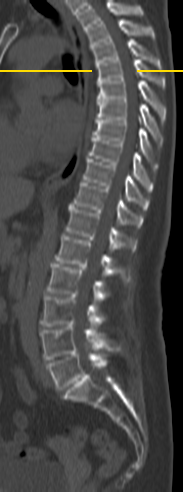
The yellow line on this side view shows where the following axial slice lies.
The slice is at T5.
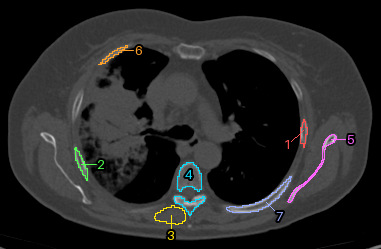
Transverse CT slice, bone window.
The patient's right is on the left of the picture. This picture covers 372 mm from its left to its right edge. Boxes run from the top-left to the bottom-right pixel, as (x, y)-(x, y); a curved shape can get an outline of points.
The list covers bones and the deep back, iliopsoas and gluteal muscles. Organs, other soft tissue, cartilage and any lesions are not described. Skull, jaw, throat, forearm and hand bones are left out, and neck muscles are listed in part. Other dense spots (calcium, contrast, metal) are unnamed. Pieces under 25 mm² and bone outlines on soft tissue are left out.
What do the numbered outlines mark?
1: left 5th rib
2: right 5th rib
3: right deep back muscles
4: T5 vertebra
5: left scapula
6: right 3rd rib
7: left 6th rib
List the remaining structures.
Left 3rd rib: (255, 50)-(275, 61)
Left 4th rib: (291, 81)-(301, 100)
Right 4th rib: (72, 91)-(82, 121)
Sternum: (175, 44)-(205, 59)
Right scapula: outline (42, 132) (49, 133) (54, 137) (57, 162) (69, 178) (80, 186) (89, 203) (83, 201) (81, 192) (55, 163) (54, 147) (41, 136)
Left deep back muscles: (194, 205)-(225, 223)